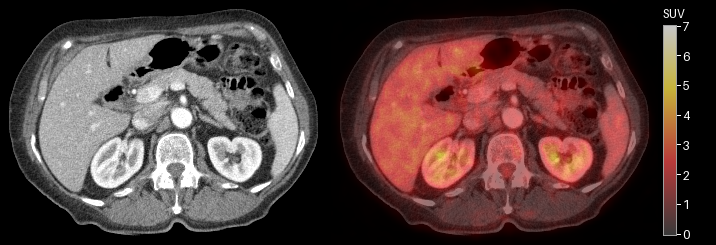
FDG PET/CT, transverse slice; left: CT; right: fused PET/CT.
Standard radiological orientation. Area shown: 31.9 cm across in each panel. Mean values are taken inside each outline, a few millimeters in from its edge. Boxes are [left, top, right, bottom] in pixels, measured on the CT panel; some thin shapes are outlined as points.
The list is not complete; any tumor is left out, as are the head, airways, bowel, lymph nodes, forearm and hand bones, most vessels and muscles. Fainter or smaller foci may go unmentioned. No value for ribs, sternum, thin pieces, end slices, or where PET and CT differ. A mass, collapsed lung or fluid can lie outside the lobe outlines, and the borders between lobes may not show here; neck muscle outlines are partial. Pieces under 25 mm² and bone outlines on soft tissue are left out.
The slice passes through the abdomen.
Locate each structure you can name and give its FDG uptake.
Structures:
Left adrenal gland: [199, 113, 221, 127]
Left kidney: [207, 137, 260, 181]; SUVmean 3.1, similar to the liver
Right kidney: [91, 139, 143, 187]; SUVmean 3.2, above the liver
Liver: [39, 34, 164, 192]; SUVmean 2.7
Pancreas: outline 178,68 212,82 226,102 224,113 234,122 235,129 228,129 204,109 184,81 173,81 164,89 150,84 144,87 155,76; SUVmean 1.8, below the liver
Spleen: [268, 83, 297, 176]; SUVmean 2.0, below the liver
Stomach: [131, 36, 224, 76]; SUVmean 1.4, below the liver
Aorta: [171, 108, 192, 127]; SUVmean 2.0, below the liver
Inferior vena cava: [131, 103, 161, 129]; SUVmean 2.1, below the liver
Portal and splenic vein: [135, 85, 161, 102] and [170, 82, 184, 90]; SUVmean 2.4, similar to the liver
Left deep back muscles: [184, 183, 249, 218]; SUVmean 0.7
Right deep back muscles: [110, 191, 170, 223]; SUVmean 0.8
Left psoas: [198, 147, 203, 164]
Right psoas: [148, 156, 152, 167]
Vertebrae (parts of two levels): [153, 134, 200, 189] and [181, 177, 189, 187] and [162, 179, 174, 189] and [173, 194, 180, 213]; SUVmean 1.9
Right ribs: [31, 136, 41, 162] and [116, 188, 132, 196] and [82, 199, 103, 206]
Left ribs: [272, 57, 281, 69] and [287, 82, 294, 96] and [296, 133, 303, 155] and [252, 182, 269, 192] and [222, 183, 237, 187]
Increased uptake in or close to the left kidney lies at [221, 155, 225, 160]; peak SUV 4.6 in this picture. Increased uptake in or close to the right kidney lies at [106, 153, 113, 159]; peak SUV 4.9 in this picture.